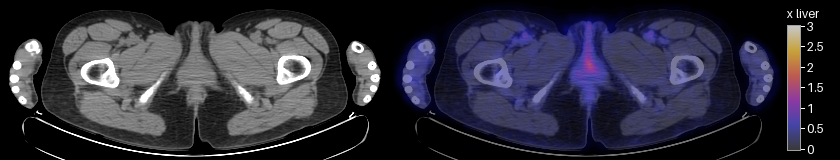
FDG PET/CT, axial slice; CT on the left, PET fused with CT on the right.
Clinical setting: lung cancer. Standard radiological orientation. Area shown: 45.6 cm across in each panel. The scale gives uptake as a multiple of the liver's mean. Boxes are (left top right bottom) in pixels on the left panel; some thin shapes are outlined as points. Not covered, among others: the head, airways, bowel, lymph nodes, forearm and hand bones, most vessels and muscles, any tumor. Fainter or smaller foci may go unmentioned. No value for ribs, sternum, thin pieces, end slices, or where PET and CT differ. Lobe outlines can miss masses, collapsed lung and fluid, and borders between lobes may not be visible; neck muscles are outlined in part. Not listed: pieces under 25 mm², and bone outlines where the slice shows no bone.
Pelvis.
Anatomy and uptake:
- Left gluteus maximus: (229 86 314 134); mean uptake 0.2 times the liver's
- Right gluteus maximus: (78 92 163 133); mean uptake 0.2 times the liver's
- Left inferior pubic (ischiopubic) ramus and ischium: (236 85 252 103)
- Right inferior pubic (ischiopubic) ramus and ischium: (139 80 160 103)
- Left femur: (277 55 310 84); mean uptake 0.3 times the liver's
- Right femur: (81 58 118 87); mean uptake 0.3 times the liver's